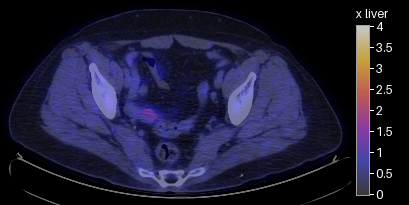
[18F]FDG PET/CT, axial slice; fused image.
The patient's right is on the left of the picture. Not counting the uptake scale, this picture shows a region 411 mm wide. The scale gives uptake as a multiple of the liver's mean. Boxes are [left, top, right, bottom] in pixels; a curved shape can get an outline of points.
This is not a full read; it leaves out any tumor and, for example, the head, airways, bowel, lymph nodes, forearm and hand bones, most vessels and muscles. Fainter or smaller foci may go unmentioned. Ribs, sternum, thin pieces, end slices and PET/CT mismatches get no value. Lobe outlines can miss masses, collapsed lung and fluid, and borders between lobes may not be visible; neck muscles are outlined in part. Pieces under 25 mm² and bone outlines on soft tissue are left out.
Pelvis.
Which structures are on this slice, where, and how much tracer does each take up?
The left external iliac artery is at [217, 71, 223, 76]. Right external iliac artery at [124, 68, 129, 76]. The left external iliac vein is at [213, 76, 221, 88]. Right external iliac vein at [124, 77, 130, 87]. Left gluteus maximus outline 294,125 301,128 301,134 288,146 243,161 221,173 209,173 209,168 237,144: mean uptake 0.5 times the liver's. The right gluteus maximus is at outline 47,109 116,147 132,163 137,175 130,176 109,160 51,134 43,122 43,114, mean uptake 0.5 times the liver's. Left gluteus medius, [241, 67, 297, 136], mean uptake 0.5 times the liver's. Right gluteus medius outline 63,62 70,67 73,88 84,114 98,121 103,127 101,131 84,122 59,115 50,108 49,92 54,75: mean uptake 0.6 times the liver's. The left gluteus minimus is at [250, 69, 269, 117], mean uptake 0.5 times the liver's. Right gluteus minimus, [74, 60, 98, 112], mean uptake 0.6 times the liver's. Left iliopsoas [221, 55, 259, 94]: mean uptake 0.5 times the liver's. The right iliopsoas is at [87, 49, 122, 89], mean uptake 0.6 times the liver's. Left ilium [228, 73, 255, 124]: mean uptake 0.6 times the liver's. The right ilium is at [89, 64, 115, 118], mean uptake 0.8 times the liver's. Sacrum, [138, 168, 204, 186], mean uptake 0.4 times the liver's.